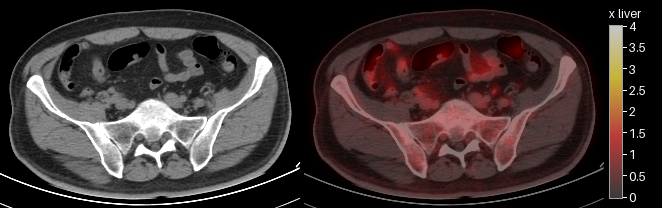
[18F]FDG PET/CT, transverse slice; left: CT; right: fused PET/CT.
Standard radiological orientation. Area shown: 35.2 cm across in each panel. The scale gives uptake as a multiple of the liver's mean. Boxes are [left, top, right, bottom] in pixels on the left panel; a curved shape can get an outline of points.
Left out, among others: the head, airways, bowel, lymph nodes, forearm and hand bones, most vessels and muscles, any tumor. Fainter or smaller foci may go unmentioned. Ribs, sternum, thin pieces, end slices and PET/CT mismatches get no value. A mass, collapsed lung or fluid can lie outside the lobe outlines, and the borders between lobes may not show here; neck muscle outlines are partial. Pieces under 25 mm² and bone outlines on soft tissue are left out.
The slice passes through the pelvis.
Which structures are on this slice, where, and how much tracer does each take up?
[{"structure": "left iliac artery", "location": "[194, 98, 203, 105]"}, {"structure": "right iliac artery", "location": "[111, 93, 118, 101]"}, {"structure": "left iliac vein", "location": "[164, 92, 182, 107]"}, {"structure": "right iliac vein", "location": "[115, 98, 127, 109]"}, {"structure": "left paraspinal muscles", "location": "[164, 153, 189, 177]", "uptake": "about 0.3 x liver"}, {"structure": "right paraspinal muscles", "location": "[125, 157, 154, 179]", "uptake": "about 0.3 x liver"}, {"structure": "left gluteus maximus", "location": "[213, 149, 247, 167]", "uptake": "about 0.2 x liver"}, {"structure": "right gluteus maximus", "location": "[59, 158, 103, 181]", "uptake": "about 0.2 x liver"}, {"structure": "left gluteus medius", "location": "[216, 79, 275, 150]", "uptake": "about 0.2 x liver"}, {"structure": "right gluteus medius", "location": "[26, 100, 96, 158]", "uptake": "about 0.3 x liver"}, {"structure": "right gluteus minimus", "location": "[42, 106, 49, 113]"}, {"structure": "left iliopsoas muscle", "location": "outline 251,67 254,78 250,88 238,99 212,110 203,97 202,89 209,86 213,96 223,90 232,89", "uptake": "about 0.2 x liver"}, {"structure": "right iliopsoas muscle", "location": "[49, 90, 111, 121]", "uptake": "about 0.3 x liver"}, {"structure": "left iliac bone", "location": "outline 261,56 270,62 270,67 259,88 223,117 211,146 211,156 202,167 195,170 190,158 192,144 209,118 239,101 249,90 255,78 257,60", "uptake": "about 0.6 x liver"}, {"structure": "right iliac bone", "location": "outline 34,75 41,78 50,99 61,111 79,121 99,124 103,135 120,153 120,177 106,169 99,152 79,125 51,111 27,86", "uptake": "about 0.7 x liver"}, {"structure": "sacrum", "location": "[100, 100, 206, 166]", "uptake": "about 0.7 x liver"}]